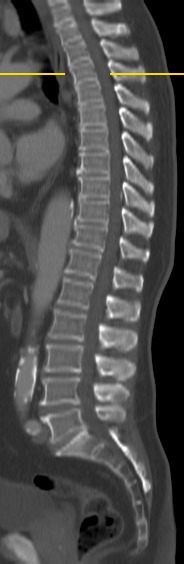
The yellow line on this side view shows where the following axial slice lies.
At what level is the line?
The line runs through the body of T4.
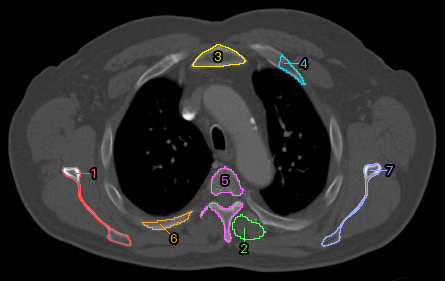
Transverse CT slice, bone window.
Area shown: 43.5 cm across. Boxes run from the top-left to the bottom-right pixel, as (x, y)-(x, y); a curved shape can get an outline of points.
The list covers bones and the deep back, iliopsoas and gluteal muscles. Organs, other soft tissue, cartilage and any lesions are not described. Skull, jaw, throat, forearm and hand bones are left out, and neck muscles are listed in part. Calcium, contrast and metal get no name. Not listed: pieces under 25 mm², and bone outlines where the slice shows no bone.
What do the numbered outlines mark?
1: right scapula
2: left paraspinal muscles
3: sternum
4: left rib 2
5: T4
6: right rib 5
7: left scapula
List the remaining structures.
Part of T5: (248, 214)-(256, 221)
Left rib 3: (329, 117)-(340, 161)
Left rib 4: (325, 176)-(340, 205)
Left rib 5: outline (245, 195) (274, 216) (308, 222) (299, 229) (263, 223) (246, 201)
Right rib 2: (135, 62)-(165, 88)
Right rib 3: (101, 128)-(111, 167)
Right rib 4: (104, 183)-(123, 210)
Right paraspinal muscles: (189, 214)-(222, 241)